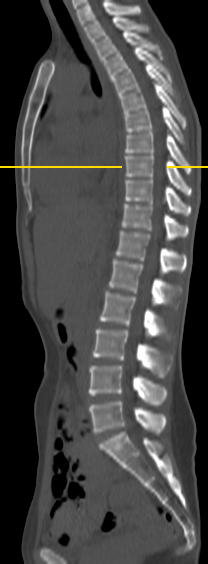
The yellow line on this side view shows where the following axial slice lies.
The line runs through the body of T9.
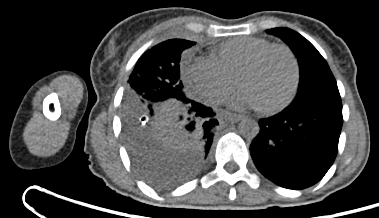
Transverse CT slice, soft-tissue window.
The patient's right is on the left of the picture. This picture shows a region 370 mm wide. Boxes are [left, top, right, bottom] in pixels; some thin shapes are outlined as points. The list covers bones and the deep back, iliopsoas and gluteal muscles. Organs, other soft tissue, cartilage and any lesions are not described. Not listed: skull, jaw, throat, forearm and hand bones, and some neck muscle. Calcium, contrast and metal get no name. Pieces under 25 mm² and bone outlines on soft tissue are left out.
Structures:
Part of T8: [230, 189, 234, 198]
T9 vertebra: [203, 133, 258, 188]
Left 4th rib: [301, 33, 325, 58]
Left 5th rib: [337, 81, 344, 97]
Left 6th rib: [343, 105, 348, 120]
Left 7th rib: [338, 133, 344, 154]
Left 8th rib: [314, 165, 334, 189]
Left 9th rib: [275, 187, 300, 196]
Right 4th rib: [126, 44, 148, 69]
Right 5th rib: [115, 88, 122, 106]
Right 6th rib: [114, 118, 119, 135]
Right 7th rib: [121, 148, 128, 171]
Right 8th rib: [138, 182, 161, 198]
Right 9th rib: [168, 176, 203, 195]
Sternum: [211, 24, 250, 35]
Right humerus: [43, 93, 60, 120]
Left deep back muscles: [237, 184, 271, 201]
Right deep back muscles: [192, 182, 228, 198]